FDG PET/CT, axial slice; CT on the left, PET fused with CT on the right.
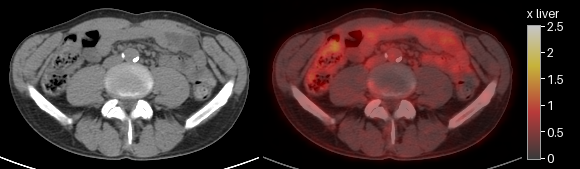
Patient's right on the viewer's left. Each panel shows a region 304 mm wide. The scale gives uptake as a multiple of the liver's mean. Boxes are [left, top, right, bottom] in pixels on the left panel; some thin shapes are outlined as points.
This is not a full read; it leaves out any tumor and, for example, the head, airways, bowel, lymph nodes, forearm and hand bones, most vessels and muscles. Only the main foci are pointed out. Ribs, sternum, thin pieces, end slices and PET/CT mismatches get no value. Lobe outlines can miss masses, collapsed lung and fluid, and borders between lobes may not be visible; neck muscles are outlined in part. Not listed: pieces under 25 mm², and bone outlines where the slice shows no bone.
Lower abdomen, at the iliac crests.
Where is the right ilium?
Outline 30,89 35,90 70,120 61,121 42,109 31,96.
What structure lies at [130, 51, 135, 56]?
Aorta.
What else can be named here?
Left deep back muscles: [135, 120, 182, 154]; mean uptake 0.3 times the liver's
Left ilium: outline 229,82 232,86 226,101 194,126 187,127 187,120 212,101
Left psoas: [154, 67, 187, 104]; mean uptake 0.3 times the liver's
Right deep back muscles: [76, 118, 123, 153]; mean uptake 0.3 times the liver's
Vertebrae (parts of two levels): [102, 100, 116, 115] and [138, 100, 152, 117] and [134, 106, 146, 117] and [107, 107, 121, 117] and [128, 128, 130, 141]
Right psoas: [66, 66, 103, 104]; mean uptake 0.4 times the liver's